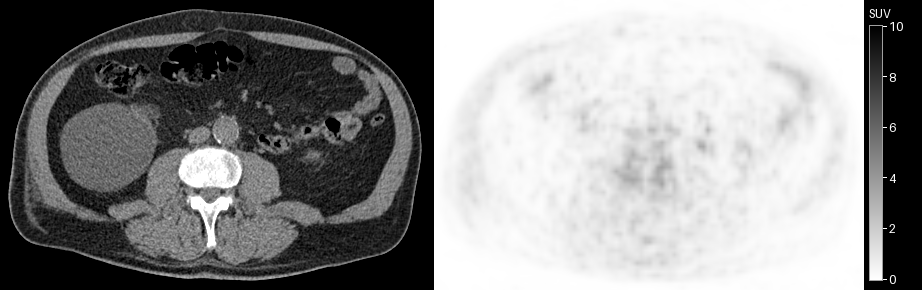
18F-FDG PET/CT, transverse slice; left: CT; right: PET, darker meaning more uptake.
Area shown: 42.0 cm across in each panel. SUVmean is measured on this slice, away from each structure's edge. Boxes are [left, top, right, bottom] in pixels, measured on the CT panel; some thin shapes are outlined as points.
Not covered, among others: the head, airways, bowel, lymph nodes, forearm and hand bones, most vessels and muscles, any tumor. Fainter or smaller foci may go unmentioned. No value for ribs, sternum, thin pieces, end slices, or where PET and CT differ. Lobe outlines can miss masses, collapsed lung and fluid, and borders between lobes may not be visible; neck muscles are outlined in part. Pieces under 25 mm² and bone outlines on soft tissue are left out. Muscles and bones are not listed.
The slice passes through the abdomen.
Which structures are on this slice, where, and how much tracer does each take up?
| Structure | Location | Uptake |
|---|---|---|
| left kidney | [306, 151, 319, 159] | - |
| right kidney | [109, 108, 150, 184] | - |
| aorta | [212, 117, 238, 144] | SUVmean about 1.6 |
| inferior vena cava | [188, 126, 210, 142] | SUVmean about 1.9 |